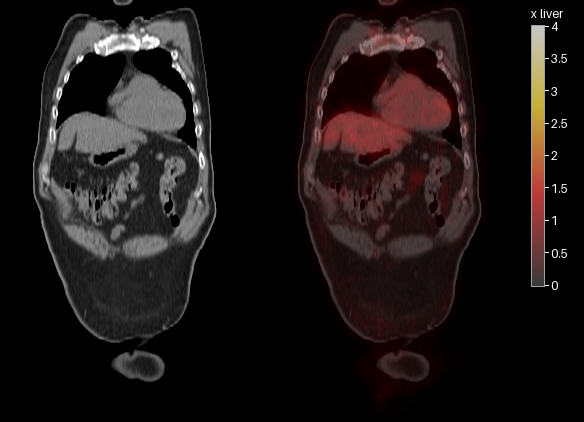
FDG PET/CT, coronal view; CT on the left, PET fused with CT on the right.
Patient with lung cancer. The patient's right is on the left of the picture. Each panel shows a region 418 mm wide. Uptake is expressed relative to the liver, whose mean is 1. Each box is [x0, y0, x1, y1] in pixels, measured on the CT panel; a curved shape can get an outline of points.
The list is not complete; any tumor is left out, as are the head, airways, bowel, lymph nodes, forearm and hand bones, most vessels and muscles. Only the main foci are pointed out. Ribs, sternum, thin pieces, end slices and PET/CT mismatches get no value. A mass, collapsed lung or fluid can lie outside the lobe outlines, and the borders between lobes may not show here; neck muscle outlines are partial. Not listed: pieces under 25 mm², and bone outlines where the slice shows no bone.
The plane lies in the front part of the trunk.
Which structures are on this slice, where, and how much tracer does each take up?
Liver [58, 113, 144, 152]: here 0.8 times the whole liver's mean. Middle lobe of the right lung [58, 81, 114, 124]: about 0.2 x liver. Upper lobe of the left lung, outline 141,50 144,50 145,53 148,50 164,50 165,53 168,53 170,59 169,68 174,69 180,75 190,94 191,118 193,119 194,143 196,146 191,146 187,140 182,140 181,137 178,137 178,131 182,130 187,118 188,106 186,100 176,90 167,87 166,83 163,83 150,71 142,71 141,68 137,68 134,56 135,53 140,53, about 0.2 x liver. Upper lobe of the right lung, [69, 56, 124, 83], about 0.2 x liver. Stomach with its contents, [90, 141, 136, 168], about 0.5 x liver. Heart muscle at [150, 91, 185, 130]. Left ventricle, [158, 97, 180, 124], about 0.7 x liver. The right ventricle is at [116, 78, 161, 130], about 0.7 x liver. The sternum is at [104, 34, 140, 52]. The right ribs are at [77, 56, 82, 62] and [64, 72, 68, 83] and [57, 88, 61, 99] and [53, 106, 57, 118] and [50, 128, 54, 140]. Left ribs: [154, 38, 158, 46] and [171, 53, 176, 58] and [174, 66, 185, 77] and [188, 84, 193, 93] and [193, 103, 196, 115] and [195, 125, 200, 137] and [199, 153, 204, 168].